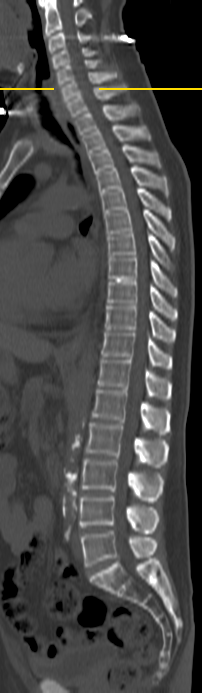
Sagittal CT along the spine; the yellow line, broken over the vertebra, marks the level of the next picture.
The line runs through the body of C6.
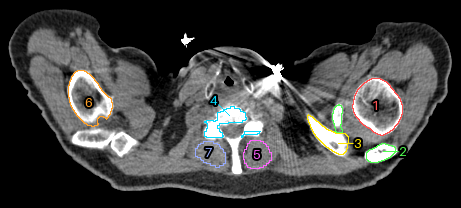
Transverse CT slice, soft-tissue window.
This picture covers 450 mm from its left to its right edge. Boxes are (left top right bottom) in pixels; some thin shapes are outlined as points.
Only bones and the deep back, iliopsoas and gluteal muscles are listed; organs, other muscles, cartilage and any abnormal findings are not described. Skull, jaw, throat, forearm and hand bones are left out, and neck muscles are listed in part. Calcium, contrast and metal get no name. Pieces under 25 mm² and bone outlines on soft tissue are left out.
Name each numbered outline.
1: left humerus
2: left scapula
3: left clavicle
4: C6
5: left paraspinal muscles (part)
6: right humerus
7: right paraspinal muscles (part)
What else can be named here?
Part of C7: (227 137 240 173) and (244 121 262 130)
Right clavicle: (111 132 137 155)
Right scapula: (73 124 115 149)